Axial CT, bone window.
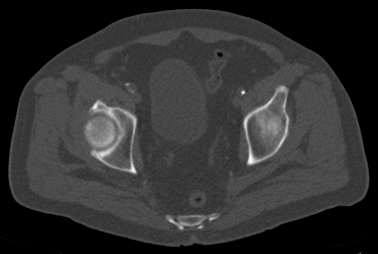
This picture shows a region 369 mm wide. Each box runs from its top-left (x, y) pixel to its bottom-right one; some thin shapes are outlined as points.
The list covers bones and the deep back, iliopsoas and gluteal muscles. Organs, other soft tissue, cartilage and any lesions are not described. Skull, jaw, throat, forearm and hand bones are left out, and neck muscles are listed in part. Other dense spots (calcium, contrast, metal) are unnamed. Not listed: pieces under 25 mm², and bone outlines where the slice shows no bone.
Pelvic level.
Labeled structures:
- Left ilium and acetabulum: (242, 85) to (289, 165)
- Right ilium and acetabulum: (87, 100) to (137, 173)
- Sacrum: (167, 212) to (218, 228)
- Right femur: (83, 116) to (114, 147)
- Left gluteus maximus: outline (338, 157) (343, 160) (344, 179) (337, 187) (290, 199) (237, 224) (224, 221) (231, 205) (254, 189) (291, 172) (312, 168)
- Right gluteus maximus: outline (34, 163) (62, 176) (124, 192) (157, 212) (163, 225) (151, 227) (119, 218) (92, 205) (42, 195) (31, 184)
- Left gluteus medius: (296, 88) to (341, 165)
- Right gluteus medius: (31, 103) to (66, 168)
- Left gluteus minimus: (279, 86) to (309, 158)
- Right gluteus minimus: outline (62, 126) (87, 152) (93, 160) (92, 164) (76, 158) (65, 148) (59, 134)
- Left iliopsoas: (242, 65) to (297, 108)
- Right iliopsoas: (77, 74) to (129, 105)